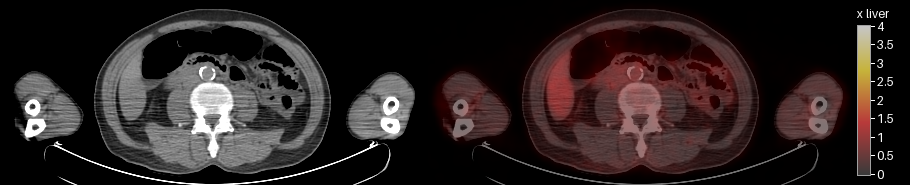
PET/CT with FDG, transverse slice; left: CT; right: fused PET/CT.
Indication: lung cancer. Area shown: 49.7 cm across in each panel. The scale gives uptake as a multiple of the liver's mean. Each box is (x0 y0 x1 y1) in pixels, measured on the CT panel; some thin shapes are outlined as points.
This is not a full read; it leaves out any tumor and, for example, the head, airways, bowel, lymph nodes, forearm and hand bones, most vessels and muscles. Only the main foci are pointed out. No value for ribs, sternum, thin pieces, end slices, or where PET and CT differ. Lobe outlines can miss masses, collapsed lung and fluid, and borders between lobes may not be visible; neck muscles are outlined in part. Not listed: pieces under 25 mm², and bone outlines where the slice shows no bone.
Abdominal level.
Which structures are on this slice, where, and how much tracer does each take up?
Liver, (119 54 145 120), here 1.0 times the whole liver's mean. Aorta: (200 67 215 80). The inferior vena cava is at (183 73 199 86). Left deep back muscles, (219 130 266 164), mean uptake 0.3 times the liver's. Right deep back muscles (155 131 206 166): mean uptake 0.3 times the liver's. The left psoas is at (233 87 255 120), mean uptake 0.2 times the liver's. Right psoas (168 88 188 121): mean uptake 0.3 times the liver's. The vertebrae (parts of two levels) are at (191 83 232 133) and outline 203,124 208,126 211,133 219,124 225,128 224,131 214,134 214,140 217,145 214,156 211,155 208,149 211,134 199,131.